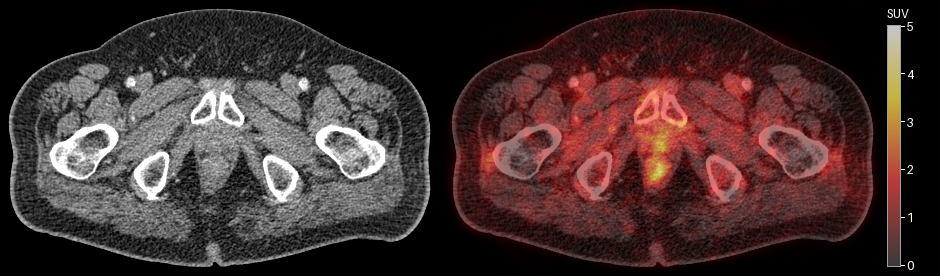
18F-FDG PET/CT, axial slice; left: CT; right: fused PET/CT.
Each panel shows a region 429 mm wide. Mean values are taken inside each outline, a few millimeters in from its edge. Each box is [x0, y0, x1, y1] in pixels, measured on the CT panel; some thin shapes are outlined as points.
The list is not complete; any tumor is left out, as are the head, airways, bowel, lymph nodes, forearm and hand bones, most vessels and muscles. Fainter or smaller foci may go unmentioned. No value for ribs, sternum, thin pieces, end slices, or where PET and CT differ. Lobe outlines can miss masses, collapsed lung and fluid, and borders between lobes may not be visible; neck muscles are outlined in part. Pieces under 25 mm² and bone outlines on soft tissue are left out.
Pelvis.
Anatomy and uptake:
- Left femoral artery: [300, 79, 306, 87]
- Right femoral artery: [126, 77, 134, 86]
- Right femoral vein: [138, 76, 148, 86]
- Left gluteus maximus: [233, 176, 399, 237]; SUVmean about 0.6
- Right gluteus maximus: [44, 179, 188, 238]; SUVmean about 0.7
- Left iliopsoas: [315, 88, 345, 120]; SUVmean about 0.8
- Right iliopsoas: [89, 90, 118, 120]; SUVmean about 0.9
- Left ischium: [264, 155, 298, 201]; SUVmean about 1.3
- Left pubic bone: [217, 90, 244, 128]; SUVmean about 1.7
- Right ischium: [133, 152, 167, 198]; SUVmean about 1.1
- Right pubic bone: [190, 90, 215, 125]; SUVmean about 2.0
- Left femur: [315, 125, 385, 178]; SUVmean about 0.7
- Right femur: [50, 123, 118, 179]; SUVmean about 0.6